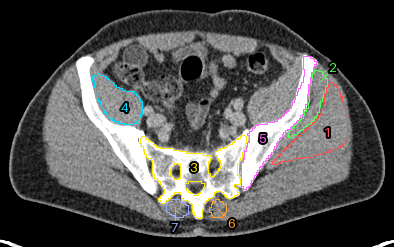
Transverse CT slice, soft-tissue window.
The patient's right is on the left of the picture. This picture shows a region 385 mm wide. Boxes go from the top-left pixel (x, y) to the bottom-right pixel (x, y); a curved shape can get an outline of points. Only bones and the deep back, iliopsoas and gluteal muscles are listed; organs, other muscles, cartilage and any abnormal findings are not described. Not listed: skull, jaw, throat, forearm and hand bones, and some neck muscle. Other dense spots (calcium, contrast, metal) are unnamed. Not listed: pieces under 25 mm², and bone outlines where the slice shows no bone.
The slice passes through the pelvis.
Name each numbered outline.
1: left gluteus medius
2: left gluteus minimus
3: sacrum
4: right iliopsoas
5: left ilium
6: left deep back muscles
7: right deep back muscles
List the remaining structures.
Right ilium: outline (84, 56) (93, 59) (88, 72) (99, 109) (115, 124) (133, 127) (139, 133) (137, 141) (151, 178) (151, 189) (143, 187) (118, 157) (103, 131) (87, 115) (77, 67) (78, 59)
Left gluteus maximus: (238, 155) to (347, 214)
Right gluteus maximus: outline (50, 151) (108, 168) (136, 182) (153, 199) (156, 214) (144, 214) (134, 207) (69, 183) (50, 163)
Right gluteus medius: (44, 87) to (119, 164)
Right gluteus minimus: outline (70, 75) (76, 75) (80, 106) (100, 131) (103, 141) (89, 134) (70, 114) (66, 100)
Left iliopsoas: (247, 61) to (303, 123)